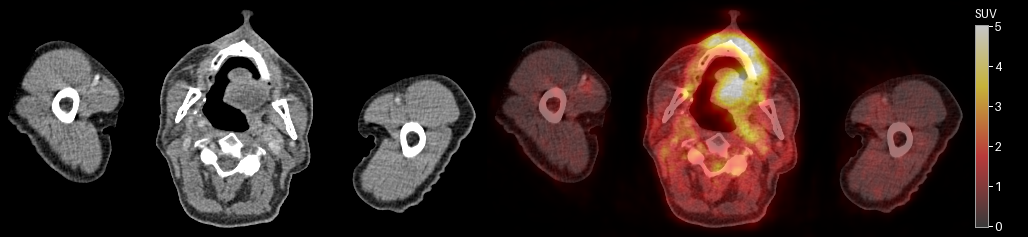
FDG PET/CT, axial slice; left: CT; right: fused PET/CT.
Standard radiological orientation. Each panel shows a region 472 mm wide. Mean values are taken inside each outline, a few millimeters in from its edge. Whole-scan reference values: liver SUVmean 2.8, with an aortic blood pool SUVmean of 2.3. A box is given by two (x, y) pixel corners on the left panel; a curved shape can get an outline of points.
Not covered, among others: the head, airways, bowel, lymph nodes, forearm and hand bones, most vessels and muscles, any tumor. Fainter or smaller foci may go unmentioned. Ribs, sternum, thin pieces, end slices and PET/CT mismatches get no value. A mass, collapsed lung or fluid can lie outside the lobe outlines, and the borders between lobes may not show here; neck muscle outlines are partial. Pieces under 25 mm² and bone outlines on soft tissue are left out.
Level of the upper cervical spine.
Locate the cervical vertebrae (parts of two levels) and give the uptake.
At (218, 134)-(242, 154) and (195, 140)-(205, 146) and (257, 147)-(265, 154) and outline (203, 151) (213, 152) (216, 157) (211, 156) (211, 162) (216, 163) (223, 172) (233, 171) (240, 161) (249, 155) (256, 155) (259, 166) (251, 174) (235, 171) (221, 176) (213, 163) (201, 159); SUVmean 1.6.
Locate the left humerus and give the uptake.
At (400, 121)-(425, 157); SUVmean 0.7.
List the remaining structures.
Right humerus: (52, 87)-(78, 122); SUVmean 0.9
Increased uptake at the level of the upper neck, over 4 cm in front of the spine covers (220, 36)-(276, 104) (peak above SUV 5, the top of the scale).